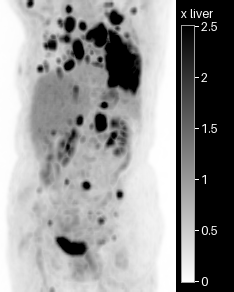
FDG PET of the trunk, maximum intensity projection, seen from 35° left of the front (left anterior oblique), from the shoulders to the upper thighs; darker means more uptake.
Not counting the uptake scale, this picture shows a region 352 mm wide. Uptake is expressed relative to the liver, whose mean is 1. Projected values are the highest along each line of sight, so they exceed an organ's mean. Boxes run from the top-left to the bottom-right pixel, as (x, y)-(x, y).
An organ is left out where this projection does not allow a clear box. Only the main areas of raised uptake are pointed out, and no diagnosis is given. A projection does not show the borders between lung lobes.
The liver is at (27, 71)-(98, 157), around 1.1 on the scale as projected. Left kidney (98, 109)-(133, 157): peak above the display maximum of 2.5 x liver. Right kidney, (49, 119)-(82, 167), peak above the display maximum of 2.5 x liver. The bladder is at (53, 234)-(89, 257), peak above the display maximum of 2.5 x liver.
An area of increased uptake lies in the right lung field, in or next to the lower lobe of the right lung, covering (59, 15)-(84, 61); peak above the display maximum of 2.5 x liver. Increased uptake in the chest, left of the midline covers (84, 21)-(142, 92) (peak above the display maximum of 2.5 x liver). A focus of increased uptake lies over the right lobe of the thyroid, at (64, 4)-(73, 14); peak above the display maximum of 2.5 x liver. Focal uptake in the right lung field, in or next to the middle lobe of the right lung, at (64, 56)-(75, 69): peak above the display maximum of 2.5 x liver. There is a focus of increased uptake over the spine (peak above the display maximum of 2.5 x liver), at (81, 181)-(90, 190). Focal uptake over the spine, at (100, 101)-(108, 107): peak above the display maximum of 2.5 x liver. Uptake next to a vertebra can come from degenerative change or muscle, though infection, inflammation or a tumor can look alike.
Further areas of uptake project over the abdomen or pelvis at (110, 131)-(117, 140); peak above the display maximum of 2.5 x liver.